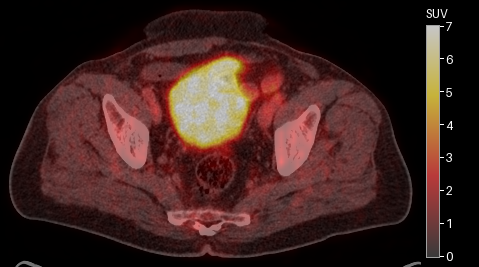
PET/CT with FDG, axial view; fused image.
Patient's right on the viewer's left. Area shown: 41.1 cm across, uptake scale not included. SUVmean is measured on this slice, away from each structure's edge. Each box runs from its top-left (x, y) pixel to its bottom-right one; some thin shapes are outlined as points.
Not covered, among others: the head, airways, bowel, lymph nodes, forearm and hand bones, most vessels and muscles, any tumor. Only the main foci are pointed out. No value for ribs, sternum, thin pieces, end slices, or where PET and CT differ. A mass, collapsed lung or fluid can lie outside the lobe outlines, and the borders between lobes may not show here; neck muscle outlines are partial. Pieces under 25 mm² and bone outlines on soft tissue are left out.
The slice passes through the pelvis.
Structures:
- Urinary bladder: (169, 64) to (247, 146); peak over SUV 7, where the scale ends
- Left external iliac artery: (270, 92) to (283, 110)
- Right external iliac artery: (142, 88) to (152, 99)
- Left external iliac vein: (258, 102) to (274, 127)
- Right external iliac vein: (150, 97) to (161, 122)
- Left gluteus maximus: (248, 183) to (371, 236); SUVmean about 0.8
- Right gluteus maximus: (44, 168) to (167, 233); SUVmean about 0.8
- Left gluteus medius: (298, 112) to (372, 187); SUVmean about 0.9
- Right gluteus medius: (48, 106) to (95, 171); SUVmean about 0.9
- Left gluteus minimus: outline (332, 108) (340, 108) (343, 114) (337, 136) (320, 161) (305, 168) (324, 133) (325, 120); SUVmean about 1.0
- Right gluteus minimus: (81, 98) to (121, 162); SUVmean about 1.1
- Left iliopsoas: (276, 83) to (340, 121); SUVmean about 1.0
- Right iliopsoas: (93, 78) to (150, 122); SUVmean about 1.1
- Left ilium: (275, 105) to (320, 174); SUVmean about 1.6
- Right ilium: (102, 94) to (147, 168); SUVmean about 1.6
- Sacrum: (167, 209) to (249, 234); SUVmean about 1.4